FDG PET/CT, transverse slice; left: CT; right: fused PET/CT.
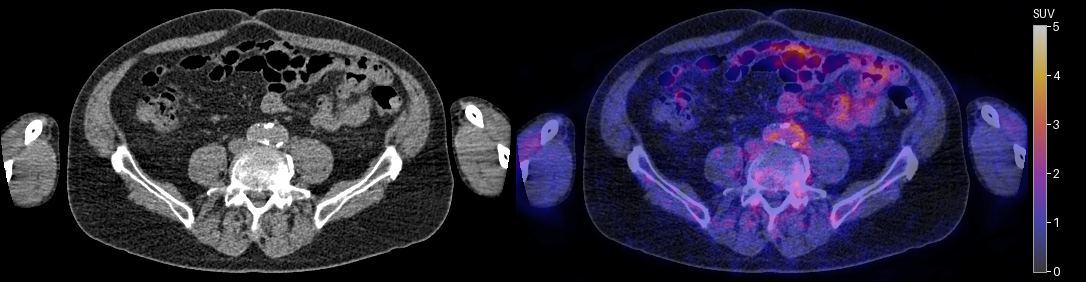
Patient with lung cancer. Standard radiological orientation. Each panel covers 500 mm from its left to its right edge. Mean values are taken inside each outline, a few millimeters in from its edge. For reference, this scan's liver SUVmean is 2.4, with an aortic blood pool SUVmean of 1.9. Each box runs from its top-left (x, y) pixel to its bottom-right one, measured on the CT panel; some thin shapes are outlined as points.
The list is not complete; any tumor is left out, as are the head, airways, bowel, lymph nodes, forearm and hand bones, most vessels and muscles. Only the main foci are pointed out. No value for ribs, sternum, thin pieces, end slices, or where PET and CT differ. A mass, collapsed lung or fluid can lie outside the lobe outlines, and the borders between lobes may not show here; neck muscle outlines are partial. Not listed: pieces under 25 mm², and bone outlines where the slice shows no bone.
Lower abdomen, at the iliac crests.
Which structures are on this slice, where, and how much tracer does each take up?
Outlined structures:
Left common iliac artery: (266, 124) to (287, 146); SUVmean about 2.2, similar to the liver
Right common iliac artery: (246, 124) to (267, 141); SUVmean about 2.2, similar to the liver
Right common iliac vein: (232, 141) to (242, 147)
Left deep back muscles: (263, 213) to (311, 254); SUVmean about 0.9
Right deep back muscles: (197, 210) to (250, 252); SUVmean about 1.1
Left gluteus medius: (334, 181) to (387, 220); SUVmean about 0.7
Right gluteus medius: outline (123, 178) (130, 179) (165, 202) (176, 220) (167, 220) (129, 197) (121, 183); SUVmean about 0.9
Left psoas: (291, 139) to (330, 181); SUVmean about 1.1
Right psoas: (189, 144) to (225, 184); SUVmean about 0.9
Right iliacus: (166, 185) to (180, 197)
Left ilium: outline (389, 145) (396, 148) (400, 158) (396, 177) (381, 178) (364, 192) (349, 198) (318, 229) (314, 220) (317, 205) (362, 181); SUVmean about 1.1
Right ilium: outline (123, 144) (141, 175) (191, 208) (194, 223) (190, 229) (165, 201) (123, 170) (114, 169) (112, 153); SUVmean about 1.1
Vertebra: outline (241, 158) (264, 167) (278, 162) (287, 165) (288, 161) (293, 172) (288, 183) (308, 191) (308, 197) (297, 198) (290, 204) (272, 201) (260, 213) (252, 229) (254, 215) (247, 201) (238, 198) (226, 204) (223, 195) (208, 194) (211, 188) (231, 184) (232, 170); SUVmean about 1.6